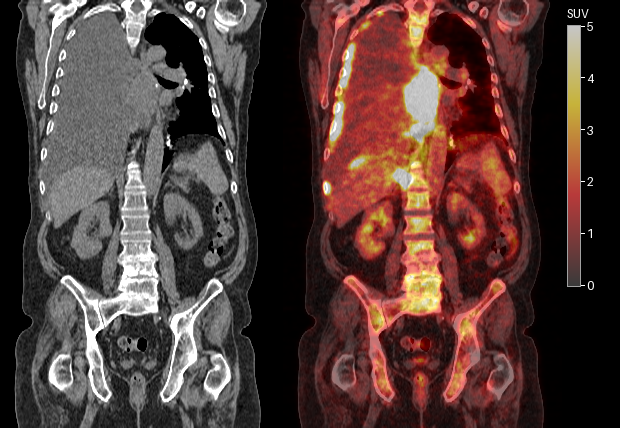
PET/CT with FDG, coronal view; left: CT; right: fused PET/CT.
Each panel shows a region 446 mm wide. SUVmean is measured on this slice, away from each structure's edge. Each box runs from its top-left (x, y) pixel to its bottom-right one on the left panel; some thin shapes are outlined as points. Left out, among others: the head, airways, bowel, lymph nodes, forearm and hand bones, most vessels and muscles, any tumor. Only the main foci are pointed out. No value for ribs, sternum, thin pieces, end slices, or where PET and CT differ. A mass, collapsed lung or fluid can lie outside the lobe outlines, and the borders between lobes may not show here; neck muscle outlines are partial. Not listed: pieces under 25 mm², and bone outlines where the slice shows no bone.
The plane lies in the back part of the trunk.
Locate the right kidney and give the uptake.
At (71, 201) to (111, 258); SUVmean 2.3.
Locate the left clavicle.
At (186, 2) to (194, 12).
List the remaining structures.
Liver: (47, 163) to (113, 228); SUVmean 1.8
Left upper lobe: (145, 13) to (210, 112); SUVmean 0.5
Right psoas: (103, 223) to (117, 286); SUVmean 0.9
Right adrenal gland: (109, 188) to (113, 194)
Left ilium, acetabulum and ischium: outline (212, 278) (216, 278) (221, 283) (221, 290) (205, 304) (193, 321) (193, 341) (196, 349) (196, 358) (183, 372) (182, 382) (176, 393) (169, 401) (164, 403) (161, 401) (161, 390) (170, 371) (173, 347) (175, 346) (175, 334) (171, 326) (173, 315) (184, 312) (187, 308) (199, 302) (205, 296) (208, 283); SUVmean 2.0
Spleen: (173, 143) to (227, 194); SUVmean 2.0
Left scapula: (214, 19) to (228, 33) and (197, 8) to (204, 18); SUVmean 1.6
Right ribs: outline (107, 4) (114, 4) (119, 8) (114, 8) (113, 10) (104, 8) (103, 10) (94, 12) (93, 14) (90, 14) (84, 18) (87, 14) (87, 11) (90, 9) (97, 8) (98, 6) (106, 6) and (67, 30) to (73, 40) and (59, 51) to (64, 61) and (56, 68) to (62, 78) and (52, 86) to (58, 95) and (50, 103) to (55, 114) and (46, 122) to (52, 134) and (40, 148) to (45, 159) and (40, 180) to (43, 192) and (45, 212) to (49, 219)
Right gluteus medius: (46, 285) to (76, 339) and (49, 347) to (60, 356); SUVmean 0.6
Left femur: (204, 353) to (229, 399); SUVmean 0.5
Vertebrae (parts of 11 levels): (123, 0) to (133, 5) and (140, 0) to (151, 7) and (121, 4) to (149, 25) and (126, 26) to (141, 40) and (128, 39) to (137, 46) and (128, 161) to (136, 166) and (125, 171) to (144, 187) and (121, 191) to (146, 209) and (120, 214) to (150, 234) and (119, 240) to (153, 258) and (119, 259) to (157, 277) and (118, 278) to (157, 297); SUVmean 3.2 away from the foci
Right ilium and ischium: outline (67, 274) (80, 285) (86, 297) (97, 300) (97, 311) (102, 321) (102, 328) (95, 332) (94, 339) (102, 359) (104, 382) (110, 392) (107, 401) (100, 399) (90, 384) (89, 366) (84, 352) (86, 348) (84, 310) (68, 290) (68, 287) (60, 282) (62, 276); SUVmean 2.2
Right humerus: (43, 0) to (50, 3)
Left kidney: (162, 193) to (202, 249); SUVmean 1.9
Left gluteus medius: (202, 293) to (229, 350); SUVmean 0.8
Right clavicle: (69, 0) to (85, 7)
Right scapula: outline (70, 2) (76, 6) (73, 14) (67, 16) (53, 30) (46, 62) (44, 106) (40, 108) (38, 99) (45, 78) (45, 60) (54, 16) (49, 8) (53, 4) (66, 6); SUVmean 1.7
Right iliopsoas: (90, 291) to (93, 294)
Left gluteus minimus: (193, 310) to (205, 350)
Aorta: (143, 126) to (163, 194) and (147, 47) to (166, 61); SUVmean 1.9
Left adrenal gland: (164, 180) to (172, 187)
Left ribs: (151, 9) to (157, 14) and (179, 19) to (192, 27) and (199, 39) to (205, 48) and (204, 56) to (210, 67) and (208, 73) to (213, 83) and (209, 88) to (215, 97) and (211, 105) to (218, 117) and (218, 126) to (225, 138) and (226, 150) to (232, 160) and (231, 182) to (236, 192)
Left iliopsoas: outline (157, 233) (160, 235) (161, 241) (166, 246) (171, 257) (178, 301) (180, 302) (183, 298) (196, 295) (202, 287) (205, 287) (201, 299) (184, 311) (176, 311) (162, 288) (159, 253) (154, 243); SUVmean 1.0
Pulmonary artery: (162, 68) to (180, 80); SUVmean 1.1
Left atrium: (136, 90) to (149, 104)
Pancreas: (175, 178) to (188, 192); SUVmean 1.6
Left humerus: (214, 0) to (245, 25); SUVmean 0.6
Sacrum: (98, 293) to (157, 326); SUVmean 3.0
Left lower lobe: (167, 105) to (222, 142) and (162, 148) to (170, 168); SUVmean 0.8
Right femur: (49, 353) to (72, 391); SUVmean 0.5
Increased uptake in or close to the left kidney lies at (183, 237) to (189, 239); peak SUV 4.4 in this picture. On PET there is increased uptake at (84, 227) to (86, 230), in or next to the right kidney (peak SUV 4.3 in this picture).
An area of increased uptake lies in the chest, near the midline, covering (118, 49) to (157, 142); peak above SUV 5, the top of the scale. An area of increased uptake lies in the chest, right of the midline, covering (46, 96) to (61, 140); peak above SUV 5, the top of the scale. Increased uptake in the chest, right of the midline covers (56, 43) to (72, 89) (peak above SUV 5, the top of the scale). A focus of increased uptake lies at the edge of a right rib, at (41, 182) to (47, 192); peak above SUV 5, the top of the scale. There is a focus of increased uptake in the spine (peak SUV 4.9 in this picture), at (128, 24) to (138, 37). A focus of increased uptake lies in the lower neck or upper chest, right of the midline, at (79, 23) to (86, 27); peak SUV 4.7 in this picture.
There is also increased uptake at (109, 169) to (131, 189) and (67, 158) to (81, 168) (brightest of these: peak above SUV 5, the top of the scale).